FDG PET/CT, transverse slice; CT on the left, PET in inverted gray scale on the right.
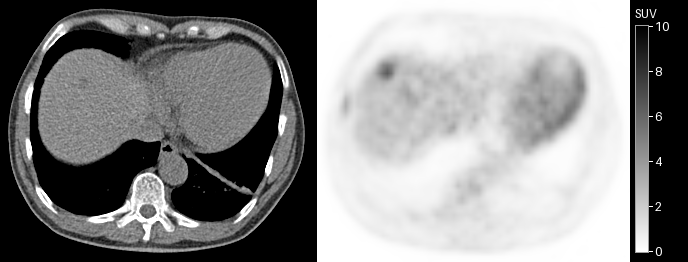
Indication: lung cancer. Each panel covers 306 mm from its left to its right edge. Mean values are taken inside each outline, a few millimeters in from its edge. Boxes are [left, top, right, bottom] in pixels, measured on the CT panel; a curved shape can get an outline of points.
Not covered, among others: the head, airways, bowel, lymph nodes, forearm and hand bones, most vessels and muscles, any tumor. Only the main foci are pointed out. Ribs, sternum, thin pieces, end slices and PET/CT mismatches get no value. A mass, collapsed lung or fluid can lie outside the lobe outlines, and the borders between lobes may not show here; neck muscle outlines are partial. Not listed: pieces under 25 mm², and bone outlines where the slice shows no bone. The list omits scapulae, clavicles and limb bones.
Lower chest and upper abdomen.
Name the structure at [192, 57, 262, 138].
Left ventricle, SUVmean about 3.6.
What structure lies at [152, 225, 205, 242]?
Left deep back muscles, SUVmean about 0.9.
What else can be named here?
Left upper lobe: outline 277,71 282,95 276,136 266,155 263,150 238,143 251,133 269,107; SUVmean about 0.5
Right deep back muscles: [101, 223, 142, 239]; SUVmean about 0.9
Right atrium: [155, 105, 165, 118]
Inferior vena cava: [130, 120, 163, 141]; SUVmean about 1.5
Left ribs: [278, 60, 288, 87] and [278, 117, 285, 135] and [264, 156, 271, 176] and [234, 200, 254, 222] and [165, 205, 197, 226]
Right ribs: [43, 26, 62, 51] and [26, 85, 32, 111] and [26, 139, 31, 159] and [37, 188, 56, 213] and [89, 201, 129, 222]
Left lower lobe: [172, 145, 268, 221]; SUVmean about 0.5
Right middle lobe: [43, 31, 129, 65]; SUVmean about 0.3
Right ventricle: [154, 45, 240, 107]; SUVmean about 1.6
Vertebrae (parts of two levels): [116, 173, 174, 230] and [142, 224, 150, 238]; SUVmean about 1.9
Right lower lobe: [30, 110, 159, 215] and [35, 66, 49, 91]; SUVmean about 0.4
Myocardium: outline 241,48 251,49 265,60 271,74 270,96 259,121 239,142 223,150 207,150 190,141 181,130 180,106 210,72; SUVmean about 2.9
Aorta: [158, 154, 188, 185]; SUVmean about 1.7
Liver: [38, 49, 146, 162]; SUVmean about 2.2
There is increased uptake at [61, 63, 76, 79] (peak SUV 6.4 in this picture).